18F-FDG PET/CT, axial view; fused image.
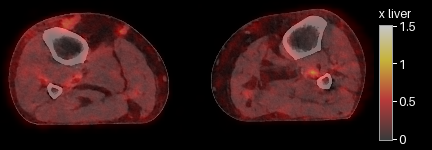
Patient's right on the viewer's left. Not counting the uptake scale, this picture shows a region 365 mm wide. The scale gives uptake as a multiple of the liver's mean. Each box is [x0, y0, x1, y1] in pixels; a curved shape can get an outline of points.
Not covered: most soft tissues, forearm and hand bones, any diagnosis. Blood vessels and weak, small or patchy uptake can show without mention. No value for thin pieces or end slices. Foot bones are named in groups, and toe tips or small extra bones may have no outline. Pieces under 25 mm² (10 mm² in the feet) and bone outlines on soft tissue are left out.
Lower legs.
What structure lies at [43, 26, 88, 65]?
Right tibia, about 0.1 x liver.
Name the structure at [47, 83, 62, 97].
Right fibula.
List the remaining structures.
Left fibula: [318, 73, 332, 88]
Left tibia: [282, 15, 327, 59]; about 0.1 x liver